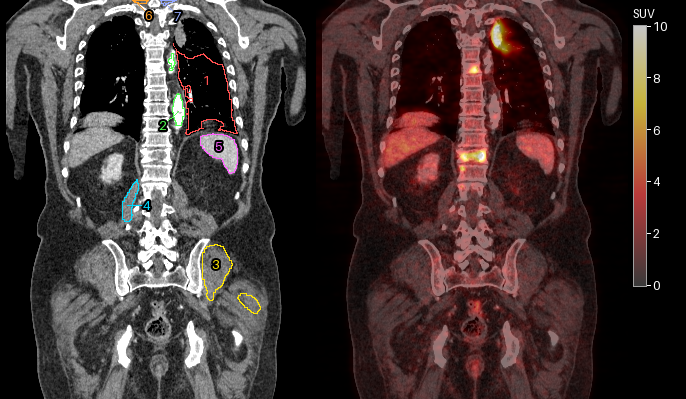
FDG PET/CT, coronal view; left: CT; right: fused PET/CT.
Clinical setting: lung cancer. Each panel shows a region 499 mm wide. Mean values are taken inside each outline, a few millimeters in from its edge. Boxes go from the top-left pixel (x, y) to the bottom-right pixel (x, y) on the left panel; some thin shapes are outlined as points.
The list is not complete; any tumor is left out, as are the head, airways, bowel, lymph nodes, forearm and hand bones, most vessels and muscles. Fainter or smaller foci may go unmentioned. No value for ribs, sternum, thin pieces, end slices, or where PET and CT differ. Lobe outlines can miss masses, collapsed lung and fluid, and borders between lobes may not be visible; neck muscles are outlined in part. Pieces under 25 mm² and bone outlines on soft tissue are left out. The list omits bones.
The plane lies in the back part of the trunk.
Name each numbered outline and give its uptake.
1: lower lobe of the left lung, mean SUV 0.9
2: aorta
3: left gluteus medius, mean SUV 0.9
4: right psoas muscle, mean SUV 1.1
5: spleen, mean SUV 3.1
6: right paraspinal muscles
7: left paraspinal muscles
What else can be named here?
Right kidney: (100, 153) to (123, 183); mean SUV 2.9
Liver: (68, 111) to (123, 167); mean SUV 3.6
Lower lobe of the right lung: (80, 44) to (143, 140); mean SUV 0.8
Upper lobe of the left lung: outline (187, 18) (196, 19) (203, 23) (215, 40) (215, 46) (222, 63) (213, 61) (204, 53) (207, 47) (194, 38) (197, 33) (196, 29); mean SUV 0.8
Upper lobe of the right lung: (86, 15) to (139, 68); mean SUV 0.8
Left gluteus maximus: (229, 296) to (262, 342) and (219, 358) to (250, 398); mean SUV 0.8
Right gluteus maximus: (52, 289) to (97, 398); mean SUV 0.7
Right gluteus medius: (75, 244) to (114, 299); mean SUV 0.8
Left psoas muscle: (172, 181) to (187, 210)
A focus of increased uptake lies in the spine, at (144, 149) to (169, 162); peak above the display maximum of SUV 10. There is a focus of increased uptake in the chest, left of the midline (peak above the display maximum of SUV 10), at (174, 19) to (194, 53). There is a focus of increased uptake at the edge of the spine (SUV up to 8.9 here), at (153, 66) to (162, 73). Focal uptake in the spine, at (144, 166) to (148, 170): SUV up to 7.7 here. Uptake next to a vertebra can come from degenerative change or muscle, though infection, inflammation or a tumor can look alike.